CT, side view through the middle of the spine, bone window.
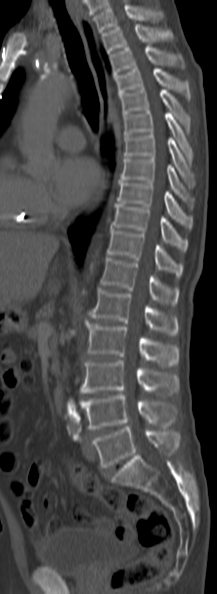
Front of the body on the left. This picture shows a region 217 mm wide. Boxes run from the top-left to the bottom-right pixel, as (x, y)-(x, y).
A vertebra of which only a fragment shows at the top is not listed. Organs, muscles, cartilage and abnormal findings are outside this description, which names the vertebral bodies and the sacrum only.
[{"structure": "C7", "location": "(87, 0)-(106, 11) (cut by the top edge)"}, {"structure": "T1", "location": "(95, 12)-(114, 29)"}, {"structure": "T2", "location": "(103, 29)-(124, 49)"}, {"structure": "T3", "location": "(109, 51)-(133, 71)"}, {"structure": "T4", "location": "(115, 70)-(141, 90)"}, {"structure": "T5", "location": "(120, 91)-(148, 111)"}, {"structure": "T6", "location": "(125, 114)-(152, 132)"}, {"structure": "T7", "location": "(125, 136)-(154, 155)"}, {"structure": "T8", "location": "(123, 162)-(154, 180)"}, {"structure": "T9", "location": "(120, 183)-(152, 204)"}, {"structure": "T10", "location": "(115, 206)-(148, 229)"}, {"structure": "T11", "location": "(108, 231)-(144, 257)"}, {"structure": "T12", "location": "(103, 261)-(136, 287)"}, {"structure": "L1", "location": "(92, 291)-(130, 320)"}, {"structure": "L2", "location": "(89, 324)-(125, 353)"}, {"structure": "L3", "location": "(83, 363)-(122, 392)"}, {"structure": "L4", "location": "(86, 396)-(125, 428)"}, {"structure": "L5", "location": "(95, 429)-(133, 464)"}, {"structure": "sacrum and coccyx", "location": "(111, 453)-(197, 584)"}]